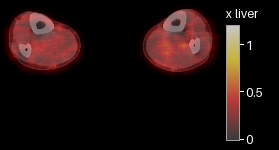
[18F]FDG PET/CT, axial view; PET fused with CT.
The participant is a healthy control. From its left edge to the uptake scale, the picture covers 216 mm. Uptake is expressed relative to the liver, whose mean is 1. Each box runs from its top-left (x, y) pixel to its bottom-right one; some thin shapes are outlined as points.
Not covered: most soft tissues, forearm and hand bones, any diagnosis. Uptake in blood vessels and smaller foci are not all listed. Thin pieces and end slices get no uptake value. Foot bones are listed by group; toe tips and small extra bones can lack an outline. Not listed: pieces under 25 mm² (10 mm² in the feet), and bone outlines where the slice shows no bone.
Lower legs.
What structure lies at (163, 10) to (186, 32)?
Left tibia, mean uptake 0.1 times the liver's.
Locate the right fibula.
At (19, 44) to (31, 56).
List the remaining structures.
Left fibula: (189, 38) to (199, 53)
Right tibia: (29, 13) to (53, 34); mean uptake 0.1 times the liver's